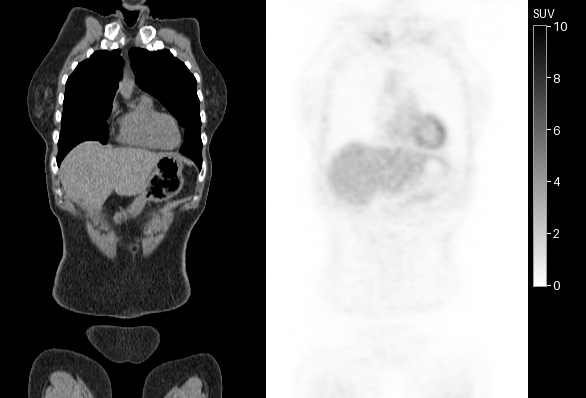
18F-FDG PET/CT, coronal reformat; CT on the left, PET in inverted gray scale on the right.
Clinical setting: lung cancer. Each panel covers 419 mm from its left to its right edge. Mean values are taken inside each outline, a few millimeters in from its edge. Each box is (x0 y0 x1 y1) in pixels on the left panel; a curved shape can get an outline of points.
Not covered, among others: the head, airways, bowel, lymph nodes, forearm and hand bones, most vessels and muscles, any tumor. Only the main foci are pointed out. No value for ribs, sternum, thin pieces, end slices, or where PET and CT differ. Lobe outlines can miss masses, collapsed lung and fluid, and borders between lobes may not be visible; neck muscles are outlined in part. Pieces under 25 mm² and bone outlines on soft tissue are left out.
The plane lies in the front part of the trunk.
| Structure | Location | Uptake |
|---|---|---|
| liver | (60 141 165 207) | SUVmean 2.3 |
| left lower lobe | (180 124 201 168) | SUVmean 0.3, well below the liver |
| right lower lobe | (57 118 107 164) | SUVmean 0.2, well below the liver |
| right middle lobe | (62 79 112 121) | SUVmean 0.2, well below the liver |
| left upper lobe | (129 49 199 129) | SUVmean 0.3, well below the liver |
| right upper lobe | (69 51 122 97) | SUVmean 0.3, well below the liver |
| stomach | (128 154 184 213) and (114 214 120 221) | SUVmean 1.1, below the liver |
| myocardium | outline 154,113 167,113 175,118 181,131 181,144 173,149 164,149 154,144 147,132 147,120 | SUVmean 2.4, similar to the liver |
| right atrium | (111 103 115 112) | - |
| left ventricle | (154 116 178 145) | SUVmean 2.4, similar to the liver |
| right ventricle | (118 98 158 149) | SUVmean 1.6, below the liver |
| aorta | (119 77 132 97) | SUVmean 1.5, below the liver |
| left clavicle | (140 26 154 44) | SUVmean 0.9 |
| right clavicle | (105 23 118 38) | SUVmean 1.1 |
| sternum | (113 41 117 48) and (120 38 123 42) | - |
| right ribs | (101 39 112 48) and (88 49 92 57) and (72 62 76 70) and (62 75 67 83) and (58 94 62 104) and (56 113 61 121) and (53 131 57 144) and (51 158 57 172) | - |
| left ribs | (148 39 162 50) and (169 49 175 55) and (185 62 189 68) and (194 73 198 82) and (197 92 201 100) and (200 111 204 123) and (201 133 205 144) and (199 161 204 179) | - |